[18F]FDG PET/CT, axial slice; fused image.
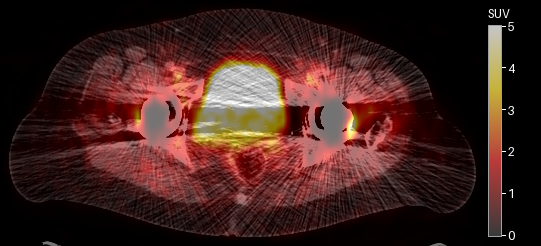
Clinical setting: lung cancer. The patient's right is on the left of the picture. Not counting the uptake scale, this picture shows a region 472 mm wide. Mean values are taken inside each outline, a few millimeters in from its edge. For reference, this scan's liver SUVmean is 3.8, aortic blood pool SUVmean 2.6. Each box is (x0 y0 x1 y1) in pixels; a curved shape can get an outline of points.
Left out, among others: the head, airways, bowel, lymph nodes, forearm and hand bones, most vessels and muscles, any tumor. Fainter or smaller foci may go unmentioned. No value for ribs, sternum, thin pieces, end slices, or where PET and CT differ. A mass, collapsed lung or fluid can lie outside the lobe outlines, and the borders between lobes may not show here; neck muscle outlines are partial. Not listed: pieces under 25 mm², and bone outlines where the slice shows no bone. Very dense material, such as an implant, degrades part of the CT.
Pelvic level.
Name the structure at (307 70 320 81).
Left iliac or femoral vein.
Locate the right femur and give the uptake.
At (138 95 169 130); SUVmean 0.3.
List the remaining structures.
Right iliopsoas: (137 62 160 78); SUVmean 1.0
Left gluteus maximus: (265 165 377 206); SUVmean 0.9
Left iliac or femoral artery: (322 68 329 75)
Right gluteus maximus: (91 148 206 203); SUVmean 1.1
Right hip bone: (139 79 204 164); SUVmean 1.4
Left femur: (319 99 354 138) and (365 133 384 148); SUVmean 0.3
Coccyx or lowest sacrum: (236 193 246 204)
Left hip bone: (284 79 346 166); SUVmean 1.0
Urinary bladder: (210 64 276 97); peak above SUV 5, the top of the scale
Right iliac or femoral vein: (173 67 184 78)
Right iliac or femoral artery: (165 62 173 70)